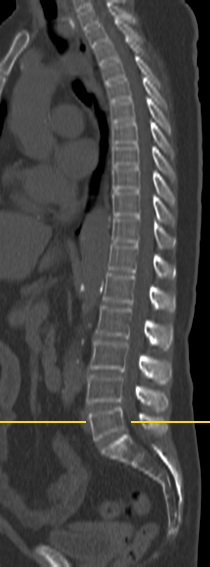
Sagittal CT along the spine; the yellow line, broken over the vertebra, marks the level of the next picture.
Level: L5.
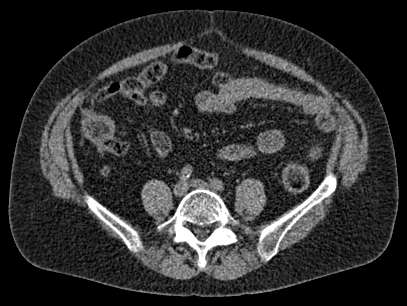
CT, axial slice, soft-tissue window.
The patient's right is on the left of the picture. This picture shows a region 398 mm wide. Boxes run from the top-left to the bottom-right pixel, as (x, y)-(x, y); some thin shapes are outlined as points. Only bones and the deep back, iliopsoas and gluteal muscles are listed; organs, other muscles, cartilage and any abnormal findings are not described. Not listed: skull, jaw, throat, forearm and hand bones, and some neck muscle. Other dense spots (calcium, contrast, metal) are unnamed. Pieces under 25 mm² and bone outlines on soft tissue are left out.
| Structure | Location |
|---|---|
| L5 vertebra | outline (194, 191) (217, 195) (229, 216) (236, 221) (180, 221) (180, 225) (201, 243) (217, 231) (231, 240) (229, 244) (212, 245) (205, 252) (203, 267) (198, 265) (200, 255) (188, 242) (175, 240) (176, 230) (158, 228) (174, 216) (183, 198) |
| left ilium | outline (327, 174) (336, 178) (334, 190) (307, 210) (280, 238) (276, 253) (264, 260) (258, 253) (260, 231) (296, 209) (320, 187) |
| right ilium | outline (86, 194) (134, 229) (142, 247) (137, 251) (130, 250) (123, 238) (90, 210) (84, 200) |
| left deep back muscles | (209, 248)-(256, 277) |
| right deep back muscles | (143, 241)-(196, 277) |
| left gluteus medius | outline (327, 200) (331, 205) (325, 219) (299, 242) (283, 248) (281, 243) (287, 232) (314, 206) |
| right gluteus medius | (93, 218)-(117, 239) |
| left psoas | (234, 180)-(263, 216) |
| right psoas | (143, 181)-(171, 214) |